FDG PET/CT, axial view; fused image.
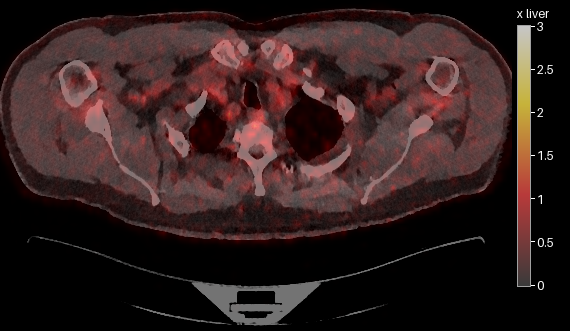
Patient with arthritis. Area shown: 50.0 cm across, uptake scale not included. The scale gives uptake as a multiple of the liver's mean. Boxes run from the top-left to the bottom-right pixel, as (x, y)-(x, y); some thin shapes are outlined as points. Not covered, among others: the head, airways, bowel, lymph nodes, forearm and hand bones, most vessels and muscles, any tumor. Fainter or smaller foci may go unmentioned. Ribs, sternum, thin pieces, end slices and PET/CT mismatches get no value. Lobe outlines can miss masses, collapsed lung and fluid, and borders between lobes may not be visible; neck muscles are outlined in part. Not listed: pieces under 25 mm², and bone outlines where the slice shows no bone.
Level of the thoracic inlet.
Structures:
Left upper lobe: (284, 95)-(344, 160); mean uptake 0.2 times the liver's
Right upper lobe: (186, 105)-(231, 154)
Left deep back muscles: (264, 165)-(294, 195); mean uptake 0.3 times the liver's
Right deep back muscles: (217, 162)-(253, 193); mean uptake 0.4 times the liver's
Left clavicle: (273, 44)-(292, 68); mean uptake 0.6 times the liver's
Right clavicle: (212, 39)-(240, 66); mean uptake 0.5 times the liver's
Left humerus: (427, 56)-(460, 94); mean uptake 0.3 times the liver's
Right humerus: (58, 59)-(94, 104); mean uptake 0.3 times the liver's
Left scapula: outline (422, 116) (432, 119) (429, 131) (410, 142) (403, 161) (389, 177) (375, 185) (366, 203) (362, 203) (367, 188) (383, 178) (401, 160) (407, 147) (410, 125); mean uptake 0.4 times the liver's
Right scapula: outline (95, 104) (99, 104) (99, 109) (108, 122) (115, 157) (126, 170) (136, 178) (142, 179) (151, 188) (157, 198) (157, 203) (152, 203) (149, 190) (142, 183) (123, 171) (113, 157) (109, 144) (100, 135) (93, 134) (87, 128) (87, 113); mean uptake 0.3 times the liver's
Sternum: (259, 39)-(277, 58) and (234, 39)-(250, 56)
Vertebra: (237, 122)-(276, 195); mean uptake 0.6 times the liver's
Right ribs: (186, 91)-(207, 114) and (169, 131)-(188, 156) and (233, 131)-(239, 141)
Left ribs: (302, 66)-(323, 98) and (337, 96)-(354, 121) and outline (349, 148) (348, 155) (330, 171) (320, 175) (308, 175) (300, 168) (301, 166) (325, 165)